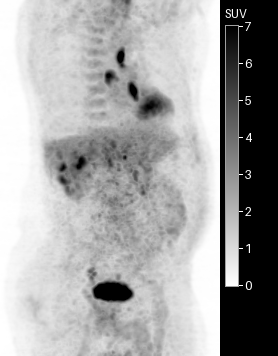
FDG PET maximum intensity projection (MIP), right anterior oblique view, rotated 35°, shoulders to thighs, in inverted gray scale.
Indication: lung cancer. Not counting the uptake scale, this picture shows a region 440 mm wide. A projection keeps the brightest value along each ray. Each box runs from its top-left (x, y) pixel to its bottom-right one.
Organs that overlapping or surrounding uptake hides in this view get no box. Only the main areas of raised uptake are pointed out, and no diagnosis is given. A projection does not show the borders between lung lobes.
| Structure | Location | Uptake |
|---|---|---|
| heart | (105, 77) to (179, 134) | peak above SUV 7, the top of the scale |
| left kidney | (114, 142) to (155, 198) | peak SUV 6.6 in this picture |
| right kidney | (55, 144) to (102, 209) | peak SUV 4.8 in this picture |
| urinary bladder | (90, 278) to (135, 305) | peak above SUV 7, the top of the scale |
A focus of increased uptake lies in the chest, left of the midline, at (115, 47) to (126, 69); peak above SUV 7, the top of the scale. A focus of increased uptake lies in the left lung field, in or next to the left lower lobe, at (126, 79) to (139, 102); peak above SUV 7, the top of the scale. There is a focus of increased uptake in the chest, near the midline (peak above SUV 7, the top of the scale), at (105, 70) to (119, 86). A focus of increased uptake lies in the lower neck, left of the midline, at (120, 0) to (131, 8); peak SUV 5.0 in this picture.
Further areas of uptake project over the abdomen or pelvis at (69, 154) to (89, 179), (101, 147) to (115, 168), (58, 174) to (71, 192) and (57, 161) to (68, 172); highest among them: peak above SUV 7, the top of the scale.